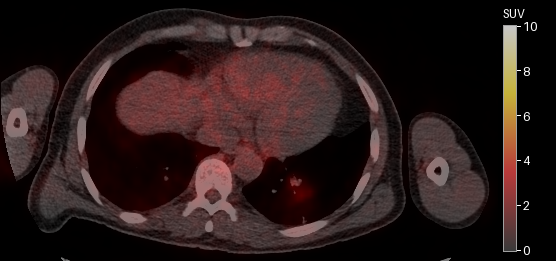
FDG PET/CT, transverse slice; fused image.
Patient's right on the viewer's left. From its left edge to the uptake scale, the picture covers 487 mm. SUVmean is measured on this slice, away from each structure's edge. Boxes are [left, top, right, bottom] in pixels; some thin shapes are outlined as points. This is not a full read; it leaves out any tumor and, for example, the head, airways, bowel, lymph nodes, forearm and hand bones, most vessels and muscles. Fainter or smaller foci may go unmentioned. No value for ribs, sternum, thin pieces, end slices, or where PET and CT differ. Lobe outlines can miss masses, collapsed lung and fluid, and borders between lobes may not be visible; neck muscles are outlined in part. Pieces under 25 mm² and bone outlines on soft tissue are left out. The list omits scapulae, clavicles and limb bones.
Level of the lung bases and upper abdomen.
On this slice:
- Liver: [118, 72, 203, 133]; mean SUV 1.4
- Lower lobe of the left lung: [243, 137, 364, 224]; mean SUV 0.4
- Lower lobe of the right lung: [86, 88, 216, 210]; mean SUV 0.5
- Middle lobe of the right lung: [98, 45, 190, 87]; mean SUV 0.3
- Upper lobe of the left lung: [340, 123, 370, 165]; mean SUV 0.1
- Heart muscle: [255, 80, 340, 154]; mean SUV 0.8
- Right atrium: [215, 94, 245, 128]; mean SUV 1.3
- Left ventricle: [275, 97, 328, 136]
- Right ventricle: [228, 54, 327, 111]; mean SUV 1.4
- Aorta: [234, 151, 263, 181]; mean SUV 1.3
- IVC: [197, 123, 237, 147]; mean SUV 1.3
- Left paraspinal muscles: [215, 214, 267, 241]; mean SUV 0.5
- Right paraspinal muscles: [161, 211, 205, 233]; mean SUV 0.6
- Vertebrae (parts of two levels): [183, 159, 237, 221] and [206, 222, 211, 230]; mean SUV 1.6
- Right ribs: [86, 61, 108, 99] and [78, 118, 85, 153] and [83, 169, 102, 204] and [121, 212, 146, 222]
- Left ribs: [357, 77, 377, 111] and [371, 131, 377, 162] and [349, 174, 368, 205] and [280, 222, 323, 236]